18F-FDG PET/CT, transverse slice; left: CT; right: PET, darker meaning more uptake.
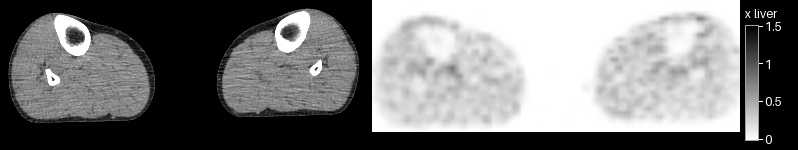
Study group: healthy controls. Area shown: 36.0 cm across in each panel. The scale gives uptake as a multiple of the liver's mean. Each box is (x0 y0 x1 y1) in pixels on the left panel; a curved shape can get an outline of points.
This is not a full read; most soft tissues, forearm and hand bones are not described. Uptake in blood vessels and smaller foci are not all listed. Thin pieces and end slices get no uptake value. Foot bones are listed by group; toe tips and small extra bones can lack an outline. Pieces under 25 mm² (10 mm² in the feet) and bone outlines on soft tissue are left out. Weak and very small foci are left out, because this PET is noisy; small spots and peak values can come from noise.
Lower legs.
Left fibula: (310 60 321 75). Right fibula at (46 69 59 85). The left tibia is at (275 11 310 52), mean uptake 0.2 times the liver's. The right tibia is at (54 15 90 56), mean uptake 0.1 times the liver's.